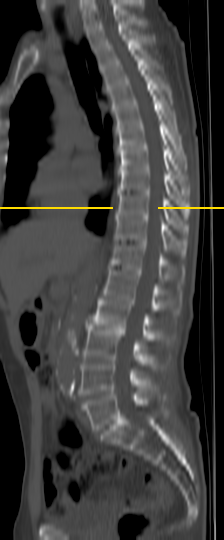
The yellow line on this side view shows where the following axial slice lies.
The slice is at T10.
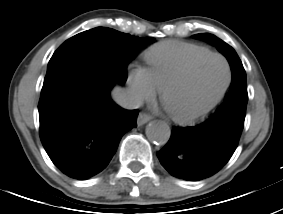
Transverse CT slice, soft-tissue window.
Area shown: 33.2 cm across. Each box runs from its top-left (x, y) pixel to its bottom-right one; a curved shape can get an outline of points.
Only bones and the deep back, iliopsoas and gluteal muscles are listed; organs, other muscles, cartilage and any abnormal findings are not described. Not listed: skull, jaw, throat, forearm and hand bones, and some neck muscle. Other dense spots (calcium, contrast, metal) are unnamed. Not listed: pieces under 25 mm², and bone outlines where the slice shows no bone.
The part of T9 is at (133, 186) to (137, 195). The T10 vertebra is at (110, 135) to (158, 185). Left 5th rib at (225, 39) to (234, 46). The left 6th rib is at (242, 57) to (250, 71). Left 7th rib at (247, 86) to (253, 99). The left 8th rib is at (244, 115) to (249, 130). Left 9th rib: (228, 147) to (241, 167). Left 10th rib at (176, 181) to (203, 188). Right 5th rib at (68, 24) to (84, 36). The right 6th rib is at (42, 48) to (53, 64). The right 7th rib is at (36, 76) to (42, 91). Right 8th rib: (34, 109) to (38, 129). Right 9th rib at (41, 149) to (55, 171). Right 10th rib: (75, 179) to (98, 186). Sternum at (153, 32) to (162, 35). Left deep back muscles: (140, 180) to (178, 196). Right deep back muscles at (94, 179) to (130, 195).